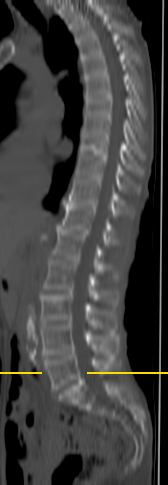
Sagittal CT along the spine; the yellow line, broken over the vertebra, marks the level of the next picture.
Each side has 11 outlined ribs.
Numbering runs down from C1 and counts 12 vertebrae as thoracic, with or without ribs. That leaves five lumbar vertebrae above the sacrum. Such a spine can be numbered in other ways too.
The slice is at L5.
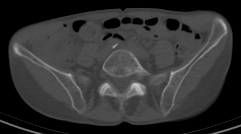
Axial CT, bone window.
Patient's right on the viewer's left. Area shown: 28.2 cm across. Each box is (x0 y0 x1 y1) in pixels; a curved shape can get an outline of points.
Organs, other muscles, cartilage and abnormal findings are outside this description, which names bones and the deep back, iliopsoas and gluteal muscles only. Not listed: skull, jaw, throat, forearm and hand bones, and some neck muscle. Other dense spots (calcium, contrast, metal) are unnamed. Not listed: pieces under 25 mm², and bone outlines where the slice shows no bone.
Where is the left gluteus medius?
Outline 220,42 224,44 221,53 195,88 186,97 179,99 179,90 192,69.
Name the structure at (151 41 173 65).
Left psoas muscle.
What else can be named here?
Right iliac bone: outline 16,41 48,65 72,75 85,102 81,113 72,106 66,90 48,70 13,50
Left iliac bone: outline 216,17 225,24 226,33 191,67 177,89 173,105 164,115 161,97 170,73 187,64 206,44
L5: (102 50 148 76) and outline 107,86 112,87 115,92 120,94 126,93 131,86 134,86 139,89 141,94 132,95 124,99 121,107 117,97 103,94
Left iliacus muscle: (175 52 195 69)
Sacrum: (151 73 166 84) and (80 77 88 83)
Left paraspinal muscles: (128 98 158 120)
Right psoas muscle: (77 44 97 65)
Right gluteus medius: outline 24,60 46,71 66,93 67,101 62,101 47,91 26,68
Right paraspinal muscles: (87 94 118 120)